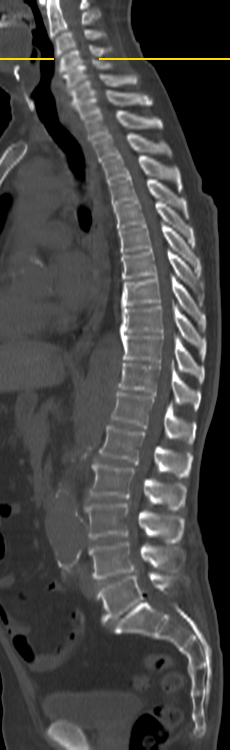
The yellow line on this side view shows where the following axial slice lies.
The slice is at C4.
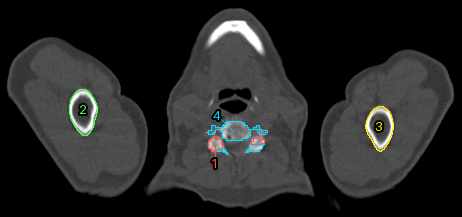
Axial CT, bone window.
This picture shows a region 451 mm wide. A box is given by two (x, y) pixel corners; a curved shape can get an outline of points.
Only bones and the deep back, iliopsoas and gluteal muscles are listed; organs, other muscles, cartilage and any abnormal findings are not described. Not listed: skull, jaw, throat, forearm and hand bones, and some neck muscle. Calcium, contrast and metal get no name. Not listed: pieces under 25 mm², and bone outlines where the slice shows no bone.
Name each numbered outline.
1: C5 vertebra
2: right humerus
3: left humerus
4: C4 vertebra